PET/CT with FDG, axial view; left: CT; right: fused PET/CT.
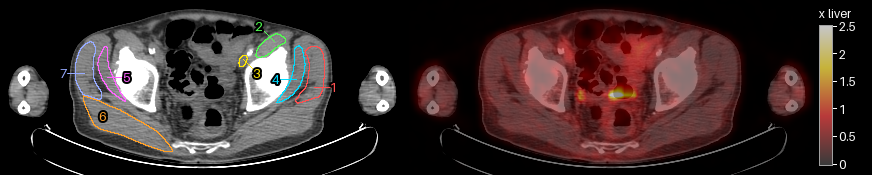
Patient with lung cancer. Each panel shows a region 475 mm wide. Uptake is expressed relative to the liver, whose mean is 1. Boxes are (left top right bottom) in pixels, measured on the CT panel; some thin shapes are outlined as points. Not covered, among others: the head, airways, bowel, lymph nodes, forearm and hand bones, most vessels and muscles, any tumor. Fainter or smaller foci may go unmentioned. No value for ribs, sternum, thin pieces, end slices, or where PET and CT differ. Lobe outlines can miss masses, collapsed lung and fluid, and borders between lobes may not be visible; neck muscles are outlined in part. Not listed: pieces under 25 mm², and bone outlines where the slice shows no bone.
The slice passes through the pelvis.
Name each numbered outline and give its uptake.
1: left gluteus medius, about 0.3 x liver
2: left iliopsoas muscle, about 0.3 x liver
3: left external iliac or femoral vein
4: left gluteus minimus, about 0.3 x liver
5: right gluteus minimus, about 0.4 x liver
6: right gluteus maximus, about 0.3 x liver
7: right gluteus medius, about 0.3 x liver
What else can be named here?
Left external iliac or femoral artery: (247 46 253 56)
Right external iliac or femoral artery: (149 44 154 53)
Right external iliac or femoral vein: (155 51 162 63)
Left gluteus maximus: outline 315,98 319,98 319,102 305,128 243,150 234,148 233,145 239,137 269,117; about 0.3 x liver
Right iliopsoas muscle: (119 33 151 62); about 0.4 x liver
Left iliac bone and acetabulum: (245 48 287 111); about 0.3 x liver
Right iliac bone and acetabulum: (116 47 157 111); about 0.4 x liver
Coccyx or lowest sacrum: (173 141 228 152)
Further areas of uptake in the abdomen or pelvis: (200 91 214 97); peak above the display maximum of 2.5 x liver.